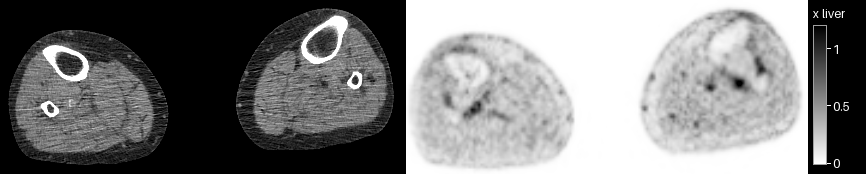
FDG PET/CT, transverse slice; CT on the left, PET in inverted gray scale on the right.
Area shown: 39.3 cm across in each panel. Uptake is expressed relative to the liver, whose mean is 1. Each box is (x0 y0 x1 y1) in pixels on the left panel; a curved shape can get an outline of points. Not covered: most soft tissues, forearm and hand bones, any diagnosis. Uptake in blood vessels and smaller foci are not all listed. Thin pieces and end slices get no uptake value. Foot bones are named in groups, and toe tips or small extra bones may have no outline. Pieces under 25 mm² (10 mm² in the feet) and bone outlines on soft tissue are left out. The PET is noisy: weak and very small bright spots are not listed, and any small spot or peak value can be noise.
Lower legs.
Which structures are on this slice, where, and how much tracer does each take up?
Left fibula: (347 72 361 88). Right fibula at (41 101 58 116). The left tibia is at (301 15 347 64), mean uptake 0.1 times the liver's. The right tibia is at (43 45 88 81), mean uptake 0.2 times the liver's.
Focal uptake in the left lower leg, at (327 78 338 88): peak above 1.2 times the liver's mean, the top of the scale. A blood vessel, other physiologic uptake, inflammation or a lesion can look like this.